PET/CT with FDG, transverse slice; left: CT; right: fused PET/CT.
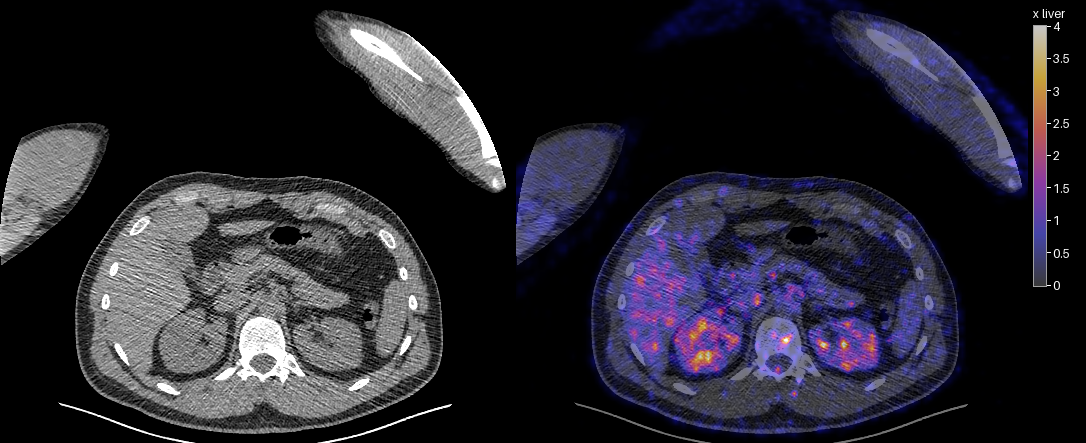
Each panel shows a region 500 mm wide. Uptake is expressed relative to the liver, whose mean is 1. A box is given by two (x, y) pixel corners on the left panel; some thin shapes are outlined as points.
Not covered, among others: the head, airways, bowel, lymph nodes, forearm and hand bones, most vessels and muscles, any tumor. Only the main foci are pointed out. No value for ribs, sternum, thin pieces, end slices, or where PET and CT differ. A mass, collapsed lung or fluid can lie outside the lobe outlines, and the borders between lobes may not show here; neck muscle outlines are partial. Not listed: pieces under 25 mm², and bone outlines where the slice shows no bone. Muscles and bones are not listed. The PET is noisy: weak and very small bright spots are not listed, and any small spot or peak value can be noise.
The slice passes through the abdomen.
Left adrenal gland: (292, 301)-(307, 309). Gallbladder (163, 240)-(198, 279): mean uptake 0.5 times the liver's. Left kidney (293, 317)-(361, 369): mean uptake 1.4 times the liver's. Right kidney (159, 310)-(226, 372): mean uptake 1.8 times the liver's. Liver (109, 204)-(209, 372) and (218, 220)-(277, 236): mean uptake on this slice 0.8 times the whole liver's mean away from the focus. Pancreas, outline (264, 257) (278, 258) (321, 286) (346, 295) (346, 302) (338, 306) (310, 305) (296, 294) (298, 284) (292, 277) (282, 276) (272, 269) (253, 271) (241, 286) (227, 283) (227, 270) (235, 266) (251, 266), mean uptake 0.6 times the liver's. Spleen, (375, 281)-(406, 357), mean uptake 0.6 times the liver's. Stomach, (232, 223)-(346, 265), mean uptake 0.1 times the liver's. Aorta, (258, 294)-(281, 316), mean uptake 0.7 times the liver's. The inferior vena cava is at (215, 292)-(246, 311), mean uptake 1.1 times the liver's.
On PET there is increased uptake at (302, 339)-(312, 349), (324, 339)-(332, 351) and (348, 334)-(358, 356), in or next to the left kidney (highest among them: peak over 4 x liver, where the scale ends). Increased uptake in or close to the right kidney lies at (173, 319)-(191, 348), (174, 350)-(200, 371) and (209, 334)-(221, 344); brightest of these: peak over 4 x liver, where the scale ends.
A focus of increased uptake lies over the liver, at (151, 319)-(156, 324); peak uptake 2.3 times the liver's mean.